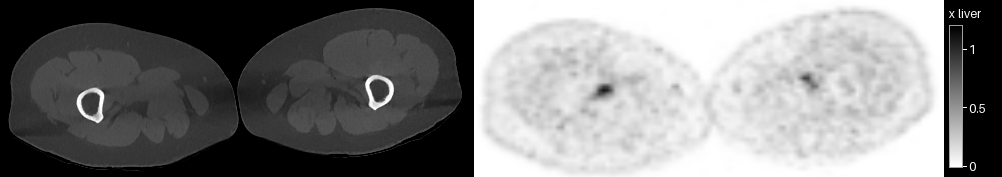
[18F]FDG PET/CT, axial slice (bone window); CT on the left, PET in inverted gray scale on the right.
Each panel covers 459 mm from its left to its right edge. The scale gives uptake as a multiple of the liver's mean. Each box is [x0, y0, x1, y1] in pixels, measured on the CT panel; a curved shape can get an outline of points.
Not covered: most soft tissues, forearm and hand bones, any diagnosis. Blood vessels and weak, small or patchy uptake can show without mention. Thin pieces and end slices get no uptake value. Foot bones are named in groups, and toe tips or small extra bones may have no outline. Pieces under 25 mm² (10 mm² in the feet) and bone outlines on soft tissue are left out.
Thighs.
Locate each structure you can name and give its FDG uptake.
| Structure | Location | Uptake |
|---|---|---|
| left femur | [365, 72, 395, 110] | mean uptake 0.2 times the liver's |
| right femur | [76, 86, 104, 122] | mean uptake 0.1 times the liver's |